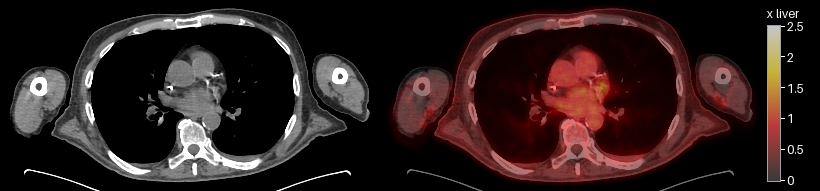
[18F]FDG PET/CT, transverse slice; left: CT; right: fused PET/CT.
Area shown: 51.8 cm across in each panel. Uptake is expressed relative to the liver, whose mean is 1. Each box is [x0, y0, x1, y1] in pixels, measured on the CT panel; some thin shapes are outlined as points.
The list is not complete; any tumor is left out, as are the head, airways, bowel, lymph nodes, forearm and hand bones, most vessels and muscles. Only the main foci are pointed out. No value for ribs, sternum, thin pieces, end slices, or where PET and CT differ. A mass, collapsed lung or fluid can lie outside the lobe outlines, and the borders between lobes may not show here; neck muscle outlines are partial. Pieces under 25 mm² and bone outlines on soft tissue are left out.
Chest.
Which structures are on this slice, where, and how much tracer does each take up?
On this slice:
Left lower lobe: [212, 100, 292, 158] and [222, 105, 232, 111]; mean uptake 0.3 times the liver's
Right lower lobe: [93, 104, 182, 163]; mean uptake 0.3 times the liver's
Right middle lobe: [91, 70, 162, 109]; mean uptake 0.2 times the liver's
Left upper lobe: [188, 25, 292, 107]; mean uptake 0.2 times the liver's
Right upper lobe: [93, 28, 193, 82]; mean uptake 0.1 times the liver's
Left atrium: [178, 89, 211, 111]; mean uptake 1.0 times the liver's
Aorta: [167, 60, 193, 86] and [202, 112, 219, 128]; mean uptake 0.9 times the liver's
Main pulmonary artery: [192, 51, 214, 76]; mean uptake 0.9 times the liver's
Left deep back muscles: [198, 161, 224, 173]; mean uptake 0.4 times the liver's
Right deep back muscles: [163, 162, 191, 175]; mean uptake 0.5 times the liver's
Left humerus: [332, 67, 347, 83]; mean uptake 0.3 times the liver's
Right humerus: [30, 77, 47, 95]; mean uptake 0.3 times the liver's
Sternum: [174, 16, 202, 27]
Vertebrae (parts of two levels): outline 187,124 203,129 205,138 203,147 212,154 216,164 203,157 195,157 200,151 200,146 192,143 186,147 186,151 192,157 185,158 174,167 170,167 169,162 183,151 181,133 and [193, 163, 195, 173]; mean uptake 0.7 times the liver's
Right ribs: [133, 28, 138, 33] and [100, 43, 113, 57] and [85, 71, 92, 87] and [85, 103, 93, 124] and outline 108,151 112,152 116,157 132,167 148,171 143,173 130,172 119,166 111,158
Left ribs: [239, 20, 252, 25] and [274, 36, 288, 54] and [293, 74, 298, 95] and [284, 115, 295, 138] and outline 208,139 212,149 225,159 241,163 260,161 256,166 248,169 228,166 217,160 206,148